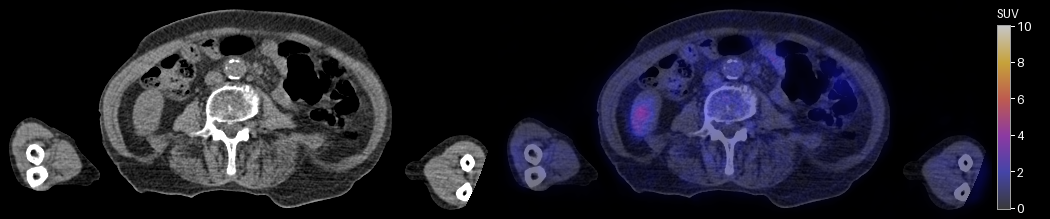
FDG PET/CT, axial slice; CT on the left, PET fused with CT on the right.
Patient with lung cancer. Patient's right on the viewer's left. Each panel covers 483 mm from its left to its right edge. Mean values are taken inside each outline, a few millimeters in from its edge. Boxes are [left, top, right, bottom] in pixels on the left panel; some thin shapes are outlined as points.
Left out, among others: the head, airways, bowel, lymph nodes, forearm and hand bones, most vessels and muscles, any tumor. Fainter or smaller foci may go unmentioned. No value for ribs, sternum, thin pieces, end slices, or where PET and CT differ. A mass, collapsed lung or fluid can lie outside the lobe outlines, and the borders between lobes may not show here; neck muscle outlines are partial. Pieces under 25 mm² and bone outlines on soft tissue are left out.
Abdominal level.
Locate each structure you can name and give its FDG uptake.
[{"structure": "right kidney", "location": "[133, 90, 163, 133]", "uptake": "mean SUV 2.3"}, {"structure": "aorta", "location": "[224, 58, 246, 79]", "uptake": "mean SUV 1.7"}, {"structure": "IVC", "location": "[204, 70, 222, 83]"}, {"structure": "left paraspinal muscles", "location": "[238, 141, 297, 186]", "uptake": "mean SUV 0.9"}, {"structure": "right paraspinal muscles", "location": "[170, 141, 226, 183]", "uptake": "mean SUV 0.9"}, {"structure": "left psoas muscle", "location": "[266, 101, 291, 126]", "uptake": "mean SUV 0.8"}, {"structure": "right psoas muscle", "location": "[175, 101, 200, 129]", "uptake": "mean SUV 0.8"}, {"structure": "vertebra", "location": "outline 224,86 239,87 256,105 256,113 246,119 231,123 211,121 214,128 230,140 246,129 248,139 240,140 234,147 233,174 227,173 229,150 222,139 214,139 211,134 206,137 192,134 206,126 207,100 212,92", "uptake": "mean SUV 1.8"}]